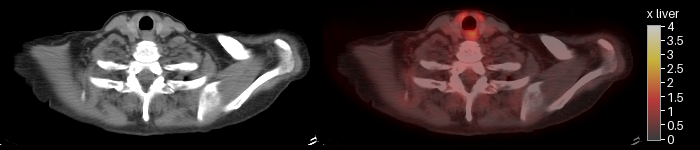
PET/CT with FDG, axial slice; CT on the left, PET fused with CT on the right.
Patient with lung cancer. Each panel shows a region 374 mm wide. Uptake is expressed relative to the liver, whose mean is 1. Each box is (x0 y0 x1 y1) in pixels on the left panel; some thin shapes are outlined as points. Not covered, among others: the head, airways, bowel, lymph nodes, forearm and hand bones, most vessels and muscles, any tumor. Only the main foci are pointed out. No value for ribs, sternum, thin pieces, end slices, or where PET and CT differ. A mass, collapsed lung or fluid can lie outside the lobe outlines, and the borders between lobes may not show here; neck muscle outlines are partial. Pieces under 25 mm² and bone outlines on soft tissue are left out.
Level of the thoracic inlet.
Left thyroid lobe at (156 23 162 33). The right thyroid lobe is at (128 22 136 35). Left deep back muscles (150 94 172 117): mean uptake 0.5 times the liver's. Right deep back muscles (117 93 140 116): mean uptake 0.5 times the liver's. Left clavicle, (220 37 252 59), mean uptake 0.3 times the liver's. Left scapula: outline 278,40 284,42 290,50 289,67 258,85 237,107 227,109 226,106 256,79 280,64 276,45 and (199 84 217 117). Vertebrae (parts of four levels) (139 41 153 45) and (133 45 159 61) and (128 62 161 77) and outline 129,78 134,79 145,94 159,78 172,91 156,92 150,98 146,120 143,118 144,100 141,95 134,91 119,91 122,83: mean uptake 0.7 times the liver's. Right ribs: (94 59 132 69) and (93 79 124 89). Left ribs: (161 60 199 71) and (167 77 205 89).
A focus of increased uptake lies in the lower neck, near the midline, next to the left thyroid lobe and the spine, at (144 30 154 38); peak uptake 1.9 times the liver's mean. A focus of increased uptake lies in the lower neck, near the midline, at (136 13 142 20); peak uptake 1.7 times the liver's mean.